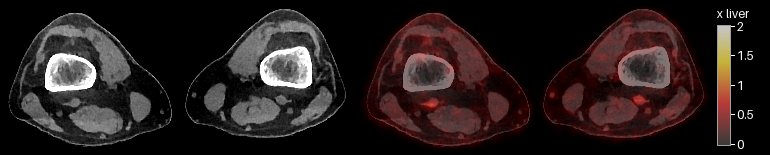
PET/CT with FDG, axial slice; left: CT; right: fused PET/CT.
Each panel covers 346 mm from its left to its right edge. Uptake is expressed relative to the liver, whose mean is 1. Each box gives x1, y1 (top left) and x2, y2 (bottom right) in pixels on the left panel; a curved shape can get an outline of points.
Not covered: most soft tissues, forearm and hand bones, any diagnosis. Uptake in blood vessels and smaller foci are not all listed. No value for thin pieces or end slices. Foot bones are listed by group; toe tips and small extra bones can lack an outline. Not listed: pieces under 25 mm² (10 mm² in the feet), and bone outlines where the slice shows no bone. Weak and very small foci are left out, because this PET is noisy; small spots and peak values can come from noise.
Thighs.
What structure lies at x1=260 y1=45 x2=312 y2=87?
Left femur, mean uptake 0.1 times the liver's.
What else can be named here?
Right femur: x1=45 y1=53 x2=96 y2=90; mean uptake 0.1 times the liver's